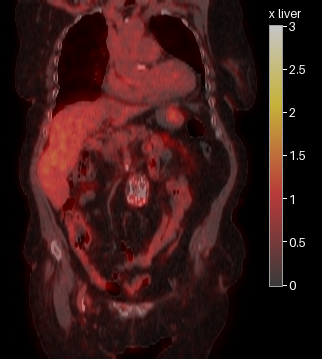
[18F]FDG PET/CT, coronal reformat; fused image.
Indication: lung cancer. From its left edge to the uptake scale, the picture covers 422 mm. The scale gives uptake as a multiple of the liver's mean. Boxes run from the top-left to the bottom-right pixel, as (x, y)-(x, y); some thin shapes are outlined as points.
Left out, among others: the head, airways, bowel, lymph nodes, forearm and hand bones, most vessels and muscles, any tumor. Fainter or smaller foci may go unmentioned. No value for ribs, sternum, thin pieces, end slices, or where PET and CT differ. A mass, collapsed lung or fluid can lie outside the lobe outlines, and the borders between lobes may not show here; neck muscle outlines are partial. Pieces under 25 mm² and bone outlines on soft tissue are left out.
The plane lies in the middle of the trunk.
Anatomy and uptake:
Liver: outline (97, 100) (114, 100) (115, 103) (121, 103) (122, 106) (147, 106) (147, 108) (145, 111) (140, 111) (139, 115) (135, 115) (134, 118) (128, 118) (125, 124) (113, 124) (111, 118) (104, 118) (101, 124) (96, 124) (95, 127) (91, 127) (87, 131) (86, 139) (82, 140) (77, 161) (74, 162) (73, 168) (65, 178) (68, 184) (67, 199) (60, 208) (54, 208) (51, 200) (46, 196) (45, 190) (39, 186) (37, 174) (39, 159) (45, 155) (49, 146) (53, 119) (57, 112) (60, 112) (61, 109) (66, 109) (67, 106) (75, 106) (76, 103) (96, 103); here 1.0 times the whole liver's mean
Lower lobe of the right lung: outline (72, 97) (87, 97) (87, 99) (72, 99) (71, 102) (64, 102) (61, 108) (58, 108) (53, 115) (57, 103) (63, 103) (64, 100) (71, 100)
Middle lobe of the right lung: (57, 66)-(104, 102); about 0.3 x liver
Upper lobe of the left lung: (151, 16)-(204, 83); about 0.2 x liver
Upper lobe of the right lung: (59, 12)-(108, 71); about 0.2 x liver
Pancreas: (102, 137)-(121, 164) and (118, 125)-(151, 139); about 0.6 x liver
Stomach with its contents: (155, 109)-(183, 127); about 0.7 x liver
Left lobe of the thyroid: (137, 0)-(147, 5)
Right lobe of the thyroid: (116, 0)-(123, 8)
Heart muscle: outline (165, 59) (177, 59) (178, 62) (185, 62) (185, 65) (193, 72) (195, 78) (194, 90) (188, 93) (187, 96) (183, 96) (182, 99) (165, 99) (164, 102) (163, 99) (154, 99) (153, 96) (148, 96) (147, 93) (141, 90) (141, 87) (153, 87) (154, 91) (160, 91) (161, 94) (181, 94) (182, 91) (188, 90) (189, 75) (186, 74) (183, 68) (178, 68) (177, 65) (167, 65) (161, 71) (150, 74) (149, 69) (154, 65) (154, 62) (164, 62); about 0.6 x liver
Right atrium: (102, 72)-(134, 99); about 0.7 x liver
Left ventricle: (142, 66)-(189, 93); about 0.7 x liver
Right ventricle: (132, 91)-(159, 102); about 0.7 x liver
Aorta: (115, 19)-(142, 80) and (127, 175)-(147, 202); about 0.7 x liver
Right femoral artery: (78, 287)-(85, 308)
Right femoral vein: (87, 297)-(89, 305)
Portal or splenic vein: (113, 134)-(133, 143) and (96, 125)-(100, 130)
Pulmonary artery: (132, 41)-(158, 61); about 0.7 x liver
Left iliopsoas muscle: (193, 259)-(196, 267)
Right iliopsoas muscle: (61, 259)-(74, 289)
Left pubic bone near the pubic tubercle: (136, 306)-(148, 314)
Right iliac bone: (51, 240)-(60, 258)
Right pubic bone near the pubic tubercle: (113, 303)-(130, 314)
Right ribs: (91, 9)-(101, 11) and (75, 12)-(80, 21) and (63, 25)-(67, 33) and (58, 41)-(60, 49) and (54, 59)-(58, 65) and (53, 72)-(57, 83) and (53, 87)-(57, 99) and (48, 109)-(51, 118) and (43, 125)-(46, 136)
Left ribs: (161, 6)-(169, 15) and (182, 19)-(187, 27) and (194, 31)-(197, 40) and (200, 50)-(203, 55) and (205, 66)-(208, 74) and (205, 81)-(210, 90) and (208, 100)-(213, 108) and (211, 116)-(215, 124) and (216, 128)-(221, 136)